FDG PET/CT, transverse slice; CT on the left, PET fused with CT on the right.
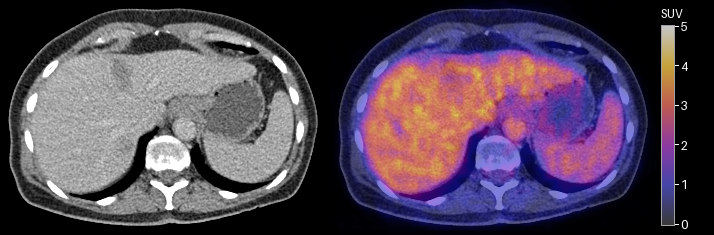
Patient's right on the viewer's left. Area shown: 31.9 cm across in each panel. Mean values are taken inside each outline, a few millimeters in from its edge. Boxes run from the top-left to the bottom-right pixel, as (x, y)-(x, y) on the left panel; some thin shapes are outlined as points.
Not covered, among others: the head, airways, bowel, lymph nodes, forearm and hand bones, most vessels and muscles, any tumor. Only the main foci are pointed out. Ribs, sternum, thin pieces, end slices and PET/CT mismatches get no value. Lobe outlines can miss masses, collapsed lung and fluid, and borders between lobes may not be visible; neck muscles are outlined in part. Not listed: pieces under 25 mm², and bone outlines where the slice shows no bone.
Lower chest and upper abdomen.
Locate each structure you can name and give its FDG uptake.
| Structure | Location | Uptake |
|---|---|---|
| liver | (32, 50)-(256, 192) | SUVmean about 3.0 |
| left lower lobe | outline (195, 147) (203, 164) (216, 174) (238, 184) (259, 186) (233, 192) (210, 183) (192, 161) | - |
| right lower lobe | outline (150, 133) (152, 135) (143, 153) (142, 169) (131, 183) (102, 198) (90, 198) (120, 182) (133, 169) (141, 139) | - |
| spleen | (204, 91)-(292, 183) | SUVmean about 2.3, below the liver |
| stomach | (180, 76)-(265, 142) | SUVmean about 1.6, below the liver |
| aorta | (172, 117)-(195, 139) | SUVmean about 2.7, similar to the liver |
| inferior vena cava | (140, 113)-(155, 129) | - |
| left deep back muscles | (175, 187)-(222, 210) | SUVmean about 0.8 |
| right deep back muscles | (116, 187)-(163, 210) | SUVmean about 0.9 |
| vertebrae (parts of two levels) | (150, 136)-(177, 142) and (147, 159)-(189, 169) and (152, 180)-(186, 209) | - |
| right ribs | (44, 60)-(57, 75) and (27, 93)-(37, 110) and (26, 131)-(31, 149) and (47, 180)-(65, 196) and (96, 197)-(112, 204) | - |
| left ribs | (273, 56)-(285, 72) and (290, 87)-(297, 102) and (297, 120)-(303, 139) and (267, 170)-(286, 187) and (221, 191)-(237, 198) | - |